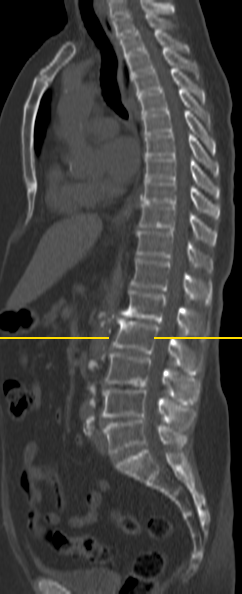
The yellow line on this side view shows where the following axial slice lies.
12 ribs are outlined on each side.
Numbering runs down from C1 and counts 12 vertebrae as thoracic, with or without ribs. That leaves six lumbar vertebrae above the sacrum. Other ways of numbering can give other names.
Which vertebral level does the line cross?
The line runs through the body of L3.
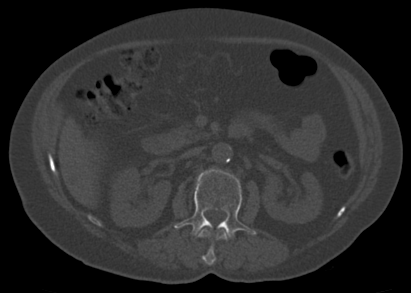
CT, axial slice, bone window.
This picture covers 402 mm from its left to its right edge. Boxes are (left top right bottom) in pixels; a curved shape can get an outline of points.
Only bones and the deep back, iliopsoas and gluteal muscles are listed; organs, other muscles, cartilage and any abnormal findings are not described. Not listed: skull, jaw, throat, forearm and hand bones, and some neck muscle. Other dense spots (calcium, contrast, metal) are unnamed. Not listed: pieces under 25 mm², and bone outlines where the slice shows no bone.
Part of L2: (202 246 215 263) and (199 229 209 235) and (218 230 226 238). The L3 vertebra is at (175 169 255 235). The left 12th rib is at (338 207 345 215). Right 11th rib at (50 160 55 172). Right 12th rib at (87 215 100 225). Left deep back muscles at (219 235 283 268). Right deep back muscles at (142 232 205 266). Left psoas at (244 182 257 221). The right psoas is at (173 184 186 215).